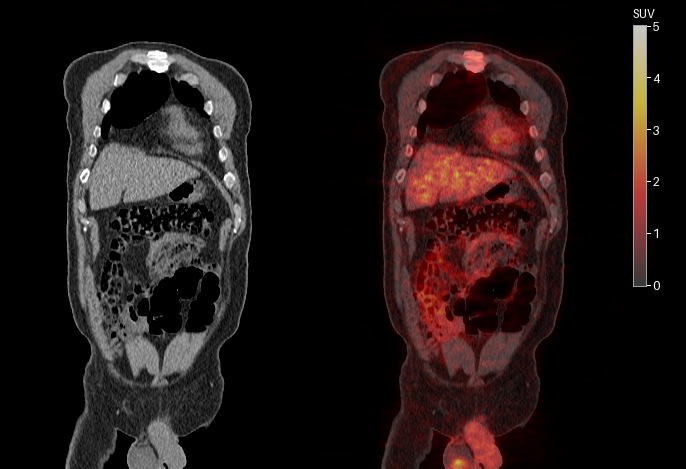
PET/CT with FDG, coronal view; CT on the left, PET fused with CT on the right.
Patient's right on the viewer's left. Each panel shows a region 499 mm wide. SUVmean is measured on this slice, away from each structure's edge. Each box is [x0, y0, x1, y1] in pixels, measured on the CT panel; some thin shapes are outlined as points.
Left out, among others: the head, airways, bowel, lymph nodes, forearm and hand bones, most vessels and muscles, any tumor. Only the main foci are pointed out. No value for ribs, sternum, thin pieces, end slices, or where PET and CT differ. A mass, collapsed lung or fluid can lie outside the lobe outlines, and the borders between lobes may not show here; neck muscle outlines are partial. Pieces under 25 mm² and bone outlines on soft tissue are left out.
The plane lies in the front part of the trunk.
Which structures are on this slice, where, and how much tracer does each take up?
Structures:
Liver: [88, 143, 199, 209]; SUVmean 1.8
Right middle lobe: [101, 96, 166, 138]; SUVmean 0.3, well below the liver
Left upper lobe: [171, 79, 206, 115]
Right upper lobe: [110, 71, 168, 104]; SUVmean 0.4, well below the liver
Stomach: [167, 180, 204, 202]; SUVmean 0.5, well below the liver
Right ventricle: [169, 107, 201, 153]; SUVmean 1.6, similar to the liver
Sternum: [147, 51, 168, 72]
Right ribs: [115, 75, 116, 85] and [101, 99, 109, 112] and [94, 126, 99, 136] and [90, 144, 95, 155] and [80, 169, 88, 181]
Left ribs: [214, 126, 220, 136] and [219, 148, 226, 160] and [227, 171, 234, 179]